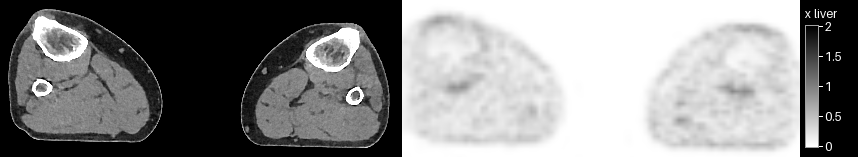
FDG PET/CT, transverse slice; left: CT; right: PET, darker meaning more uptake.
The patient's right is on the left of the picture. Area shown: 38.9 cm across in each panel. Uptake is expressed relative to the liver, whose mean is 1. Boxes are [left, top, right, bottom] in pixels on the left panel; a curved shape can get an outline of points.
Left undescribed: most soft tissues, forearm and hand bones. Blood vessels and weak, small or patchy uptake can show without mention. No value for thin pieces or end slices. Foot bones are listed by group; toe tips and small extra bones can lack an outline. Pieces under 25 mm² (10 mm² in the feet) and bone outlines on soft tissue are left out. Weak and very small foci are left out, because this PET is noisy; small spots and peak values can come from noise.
The slice passes through the lower legs.
Structures:
Left fibula: [347, 87, 363, 104]; about 0.3 x liver
Right fibula: [32, 79, 51, 95]; about 0.5 x liver
Left tibia: [305, 27, 360, 70]; about 0.2 x liver
Right tibia: [32, 16, 88, 61]; about 0.2 x liver